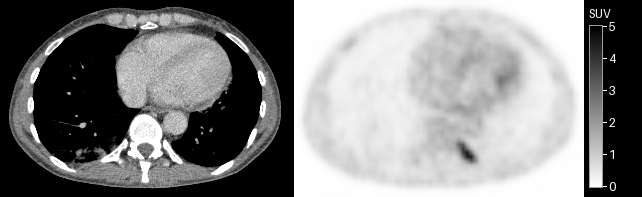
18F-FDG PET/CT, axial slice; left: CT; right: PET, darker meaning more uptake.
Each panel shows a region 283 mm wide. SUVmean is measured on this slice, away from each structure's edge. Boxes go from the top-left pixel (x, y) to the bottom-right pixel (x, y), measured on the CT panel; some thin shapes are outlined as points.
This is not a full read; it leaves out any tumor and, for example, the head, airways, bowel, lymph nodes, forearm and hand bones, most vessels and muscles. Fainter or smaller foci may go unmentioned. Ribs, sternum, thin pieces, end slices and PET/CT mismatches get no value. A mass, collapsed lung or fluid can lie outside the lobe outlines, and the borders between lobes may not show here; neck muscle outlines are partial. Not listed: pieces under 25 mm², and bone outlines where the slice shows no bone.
Chest.
| Structure | Location | Uptake |
|---|---|---|
| lower lobe of the left lung | (179, 75) to (260, 162) | mean SUV 0.4 |
| lower lobe of the right lung | (33, 43) to (137, 148) | mean SUV 0.3 |
| middle lobe of the right lung | (61, 24) to (135, 54) | mean SUV 0.3 |
| upper lobe of the left lung | (218, 34) to (257, 79) | - |
| heart muscle | outline (208, 40) (217, 41) (228, 51) (232, 61) (231, 82) (217, 99) (207, 105) (188, 106) (185, 103) (206, 97) (221, 82) (225, 70) (221, 52) (208, 46) (164, 79) (161, 71) (173, 58) | mean SUV 1.5 |
| left atrium | (153, 81) to (183, 103) | mean SUV 1.2 |
| right atrium | (116, 49) to (158, 100) | mean SUV 1.1 |
| left ventricle | (164, 47) to (224, 102) | mean SUV 1.5 |
| right ventricle | (135, 31) to (209, 73) | mean SUV 1.2 |
| aorta | (164, 111) to (187, 134) | mean SUV 1.3 |
| IVC | (122, 94) to (146, 106) | - |
| left paraspinal muscles | (150, 164) to (197, 183) | mean SUV 0.7 |
| right paraspinal muscles | (96, 161) to (140, 180) | mean SUV 0.6 |
| sternum | (142, 23) to (155, 28) | - |
| vertebrae (parts of two levels) | (127, 115) to (161, 157) and (141, 163) to (149, 182) | - |
| right ribs | (46, 39) to (62, 54) and (31, 68) to (39, 82) and (28, 98) to (32, 111) and (30, 125) to (38, 139) and (102, 142) to (126, 162) and (51, 157) to (73, 171) | - |
| left ribs | (225, 33) to (248, 52) and (258, 71) to (264, 84) and (259, 102) to (264, 115) and (248, 130) to (255, 144) and (164, 141) to (180, 161) and (212, 161) to (232, 174) | - |
There is a focus of increased uptake in the chest, left of the midline, next to a left rib and the spine (SUV up to 4.5 here), at (165, 143) to (180, 162).